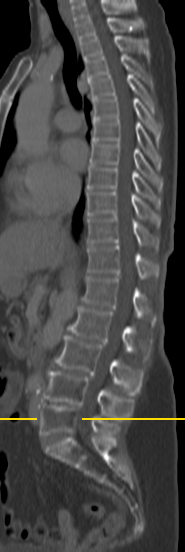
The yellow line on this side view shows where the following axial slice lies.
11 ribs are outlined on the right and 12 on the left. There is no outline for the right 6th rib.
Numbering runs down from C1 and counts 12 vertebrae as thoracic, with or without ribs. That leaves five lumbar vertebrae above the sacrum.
The line crosses the L5 vertebral body.
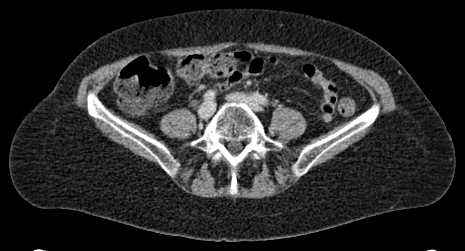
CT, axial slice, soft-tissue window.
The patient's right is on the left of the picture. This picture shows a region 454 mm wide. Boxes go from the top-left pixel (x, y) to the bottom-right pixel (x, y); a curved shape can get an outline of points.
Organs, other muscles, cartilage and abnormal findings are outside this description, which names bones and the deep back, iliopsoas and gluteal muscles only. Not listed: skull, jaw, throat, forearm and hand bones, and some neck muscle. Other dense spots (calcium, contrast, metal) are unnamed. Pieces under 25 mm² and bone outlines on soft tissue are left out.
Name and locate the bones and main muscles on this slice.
| Structure | Location |
|---|---|
| part of L4 | (231, 174) to (235, 193) |
| L5 vertebra | (192, 103) to (281, 165) |
| left ilium | outline (373, 104) (378, 104) (378, 113) (369, 125) (324, 151) (300, 176) (293, 173) (293, 164) (304, 147) (334, 134) |
| right ilium | outline (88, 92) (92, 92) (118, 120) (163, 144) (178, 163) (177, 173) (174, 176) (167, 173) (144, 146) (88, 113) |
| left deep back muscles | (241, 164) to (288, 197) |
| right deep back muscles | (181, 158) to (226, 196) |
| left gluteus medius | outline (359, 132) (365, 132) (365, 136) (354, 145) (349, 146) (332, 159) (319, 163) (319, 160) (333, 147) |
| right gluteus medius | outline (96, 120) (103, 121) (140, 144) (154, 160) (142, 159) (120, 143) (108, 139) (96, 130) |
| left psoas | (272, 107) to (304, 137) |
| right psoas | (161, 109) to (195, 137) |
| right iliacus | (135, 126) to (152, 134) |